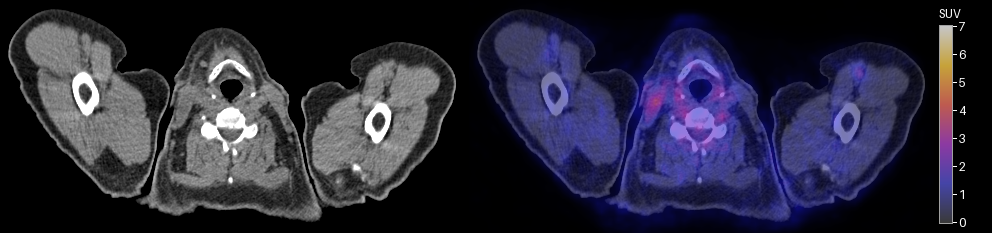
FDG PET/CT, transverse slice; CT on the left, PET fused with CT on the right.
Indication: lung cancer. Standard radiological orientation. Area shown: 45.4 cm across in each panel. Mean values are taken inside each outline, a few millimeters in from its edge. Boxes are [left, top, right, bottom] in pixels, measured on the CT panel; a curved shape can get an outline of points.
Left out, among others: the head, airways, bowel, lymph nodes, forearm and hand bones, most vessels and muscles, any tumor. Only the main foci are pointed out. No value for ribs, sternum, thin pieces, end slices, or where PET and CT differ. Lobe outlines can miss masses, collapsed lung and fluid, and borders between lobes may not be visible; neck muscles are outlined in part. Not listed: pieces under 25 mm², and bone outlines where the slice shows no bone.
Level of the middle cervical spine.
[{"structure": "left humerus", "location": "[365, 102, 390, 143]", "uptake": "mean SUV 0.9"}, {"structure": "right humerus", "location": "[72, 71, 98, 116]", "uptake": "mean SUV 0.9"}, {"structure": "left scapula", "location": "[353, 165, 359, 170]"}, {"structure": "cervical vertebrae (parts of two levels)", "location": "[220, 107, 239, 117] and [217, 115, 225, 126] and [233, 115, 257, 143] and [201, 122, 226, 143] and [223, 144, 228, 151]"}]